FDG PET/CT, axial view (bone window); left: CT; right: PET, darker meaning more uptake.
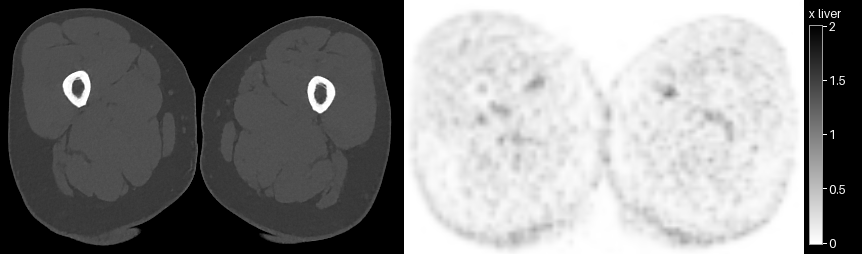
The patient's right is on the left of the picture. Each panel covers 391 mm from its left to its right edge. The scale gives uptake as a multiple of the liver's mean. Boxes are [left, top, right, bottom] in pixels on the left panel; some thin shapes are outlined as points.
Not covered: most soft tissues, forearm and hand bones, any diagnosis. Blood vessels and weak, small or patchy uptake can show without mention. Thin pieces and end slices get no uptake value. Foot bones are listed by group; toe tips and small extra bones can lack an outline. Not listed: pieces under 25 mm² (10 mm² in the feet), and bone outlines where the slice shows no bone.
Thighs.
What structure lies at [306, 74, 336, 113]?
Left femur, mean uptake 0.1 times the liver's.
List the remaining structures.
Right femur: [62, 69, 92, 107]; mean uptake 0.2 times the liver's